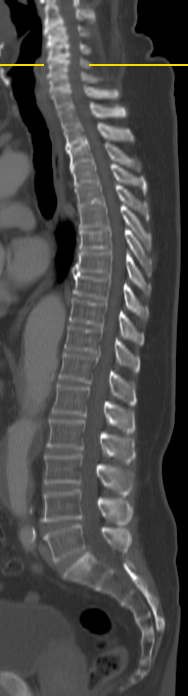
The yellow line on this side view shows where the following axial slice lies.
The line runs through the body of C5.
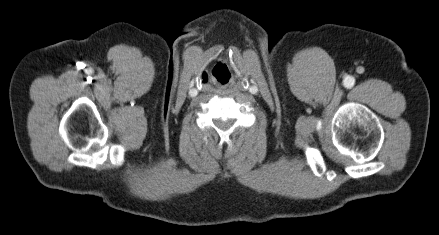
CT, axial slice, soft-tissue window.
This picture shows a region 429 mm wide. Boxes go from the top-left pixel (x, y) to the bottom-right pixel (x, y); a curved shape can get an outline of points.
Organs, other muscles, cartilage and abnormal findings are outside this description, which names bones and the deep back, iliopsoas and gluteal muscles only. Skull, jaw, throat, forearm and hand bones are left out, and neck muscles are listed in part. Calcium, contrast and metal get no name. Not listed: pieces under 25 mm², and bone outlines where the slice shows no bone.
| Structure | Location |
|---|---|
| C5 | (197, 96) to (253, 144) |
| left clavicle | (305, 148) to (334, 179) |
| right clavicle | (109, 146) to (124, 163) |
| left humerus | (331, 103) to (383, 163) |
| right humerus | (59, 97) to (107, 156) |
| left scapula | (346, 162) to (383, 177) |
| right scapula | (68, 144) to (109, 167) |